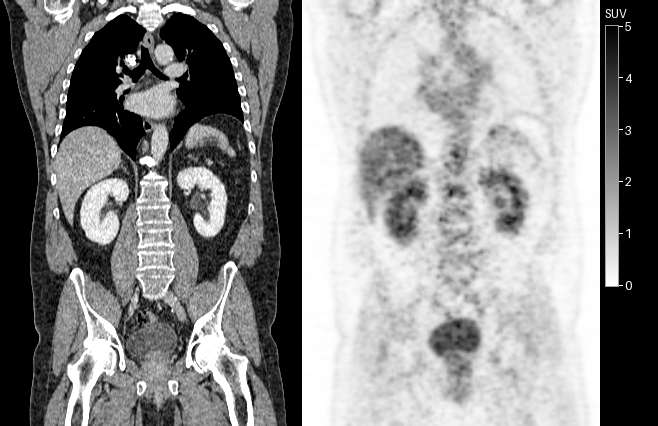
PET/CT with FDG, coronal view; CT on the left, PET in inverted gray scale on the right.
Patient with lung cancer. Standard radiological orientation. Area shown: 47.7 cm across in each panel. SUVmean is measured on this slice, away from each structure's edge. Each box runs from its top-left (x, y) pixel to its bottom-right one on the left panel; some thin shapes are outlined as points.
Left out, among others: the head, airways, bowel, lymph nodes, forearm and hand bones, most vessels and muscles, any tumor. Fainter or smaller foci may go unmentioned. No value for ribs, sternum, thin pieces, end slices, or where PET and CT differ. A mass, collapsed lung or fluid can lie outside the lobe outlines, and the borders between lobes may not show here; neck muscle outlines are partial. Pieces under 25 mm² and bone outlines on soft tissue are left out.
The plane lies in the middle of the trunk.
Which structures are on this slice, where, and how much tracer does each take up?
| Structure | Location | Uptake |
|---|---|---|
| right adrenal gland | (120, 163) to (126, 170) | - |
| urinary bladder | (126, 325) to (175, 357) | peak SUV 4.7 in this picture |
| left kidney | (176, 167) to (226, 235) | SUVmean 2.8 |
| right kidney | (80, 178) to (128, 243) | SUVmean 2.9 |
| liver | (56, 126) to (120, 224) | SUVmean 2.5 |
| left lower lobe | outline (219, 90) (227, 90) (238, 94) (242, 121) (230, 113) (209, 113) (192, 123) (179, 139) (179, 142) (171, 149) (169, 135) (176, 121) (176, 116) (185, 110) (185, 105) (176, 92) (186, 98) (203, 101) (211, 92) (218, 92) | SUVmean 0.5 |
| right lower lobe | (60, 98) to (144, 160) | SUVmean 0.5 |
| right middle lobe | (67, 86) to (116, 106) | SUVmean 0.5 |
| left upper lobe | (161, 13) to (237, 100) | SUVmean 0.6 |
| right upper lobe | (70, 15) to (144, 89) | SUVmean 0.5 |
| spleen | (185, 124) to (235, 157) | SUVmean 1.6 |
| left atrium | (131, 88) to (171, 115) | SUVmean 1.9 |
| aorta | (150, 122) to (168, 160) and (154, 45) to (172, 65) | SUVmean 2.1 |
| left iliac vein | (164, 291) to (185, 320) | SUVmean 1.8 |
| right iliac vein | (129, 293) to (137, 314) | - |
| portal and splenic vein | (208, 161) to (212, 164) | - |
| pulmonary artery | (165, 64) to (183, 78) and (118, 83) to (130, 91) | SUVmean 2.2 |
| left gluteus medius | (231, 274) to (254, 346) | SUVmean 0.9 |
| right gluteus medius | (51, 281) to (75, 363) | SUVmean 0.8 |
| left gluteus minimus | (222, 302) to (240, 350) | SUVmean 1.1 |
| right gluteus minimus | (68, 304) to (86, 356) | SUVmean 1.0 |
| left iliopsoas | outline (173, 205) (179, 210) (181, 219) (193, 244) (195, 255) (193, 288) (197, 289) (204, 281) (212, 280) (219, 274) (222, 276) (222, 290) (213, 302) (212, 307) (196, 318) (189, 311) (186, 300) (176, 290) (176, 242) (173, 239) (173, 220) (170, 215) | SUVmean 0.8 |
| right iliopsoas | (86, 206) to (136, 322) | SUVmean 0.8 |
| left ilium and acetabulum | outline (227, 261) (232, 261) (236, 269) (230, 281) (222, 304) (221, 316) (219, 317) (219, 329) (222, 332) (224, 342) (222, 344) (211, 344) (209, 342) (197, 350) (193, 349) (191, 359) (195, 362) (198, 368) (197, 371) (193, 367) (186, 367) (186, 357) (192, 330) (194, 329) (195, 321) (210, 310) (220, 296) (223, 290) (223, 266) | SUVmean 1.0 |
| left inferior pubic (ischiopubic) ramus | (168, 379) to (177, 395) | SUVmean 0.9 |
| right ilium and acetabulum | outline (73, 268) (80, 268) (83, 274) (84, 294) (88, 303) (96, 312) (109, 321) (114, 328) (114, 333) (123, 355) (124, 369) (120, 369) (119, 358) (115, 359) (109, 350) (105, 348) (87, 348) (85, 346) (84, 342) (88, 335) (87, 321) (76, 287) (70, 277) | SUVmean 1.0 |
| right inferior pubic (ischiopubic) ramus | (136, 381) to (144, 395) | - |
| right clavicle | (98, 0) to (105, 3) | - |
| left femur | (195, 340) to (252, 425) | SUVmean 0.7 |
| right femur | (65, 345) to (115, 425) | SUVmean 0.8 |
| left humerus | (228, 0) to (252, 8) | SUVmean 0.7 |
| right humerus | (43, 0) to (73, 16) | SUVmean 0.6 |
| right scapula | (55, 9) to (71, 23) and (82, 0) to (86, 3) | SUVmean 1.0 |
| vertebrae (parts of 9 levels) | (128, 0) to (142, 1) and (157, 0) to (161, 1) and (144, 4) to (155, 7) and (137, 6) to (161, 23) and (143, 24) to (157, 31) and (144, 171) to (161, 177) and (137, 182) to (167, 202) and (136, 205) to (170, 224) and (137, 229) to (172, 247) and (137, 251) to (174, 269) and (137, 274) to (172, 296) | SUVmean 1.9 |
| right ribs | outline (128, 6) (133, 6) (135, 8) (134, 12) (131, 12) (130, 10) (123, 10) (122, 12) (119, 12) (114, 18) (106, 20) (106, 17) (109, 13) (113, 13) (120, 8) (127, 8) and (84, 32) to (93, 40) and (74, 49) to (81, 57) and (68, 64) to (73, 72) and (63, 81) to (69, 89) and (60, 94) to (66, 102) and (59, 109) to (64, 119) and (56, 126) to (61, 136) and (51, 145) to (55, 155) and (51, 173) to (55, 183) and (53, 208) to (58, 217) | - |
| left ribs | (162, 4) to (193, 14) and (208, 24) to (216, 31) and (223, 43) to (229, 52) and (230, 58) to (237, 67) and (235, 73) to (240, 80) and (239, 86) to (244, 95) and (241, 103) to (248, 113) and (244, 120) to (250, 130) and (249, 143) to (254, 153) and (252, 171) to (255, 179) and (248, 203) to (252, 213) | - |
Increased uptake in or close to the urinary bladder lies at (134, 343) to (136, 348), (153, 323) to (157, 327) and (165, 334) to (172, 337); highest among them: peak SUV 4.7 in this picture. Increased uptake in or close to the left kidney lies at (203, 176) to (205, 179), (203, 216) to (213, 224) and (208, 188) to (214, 192); highest among them: peak SUV 4.6 in this picture. On PET there is increased uptake at (96, 225) to (100, 230) and (106, 190) to (110, 194), in or next to the right kidney (highest among them: peak SUV 4.7 in this picture).